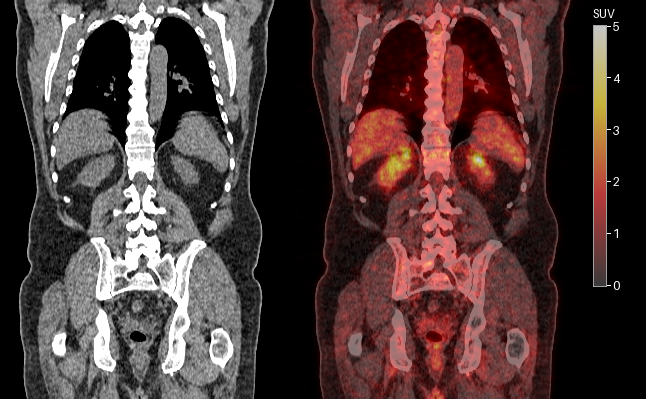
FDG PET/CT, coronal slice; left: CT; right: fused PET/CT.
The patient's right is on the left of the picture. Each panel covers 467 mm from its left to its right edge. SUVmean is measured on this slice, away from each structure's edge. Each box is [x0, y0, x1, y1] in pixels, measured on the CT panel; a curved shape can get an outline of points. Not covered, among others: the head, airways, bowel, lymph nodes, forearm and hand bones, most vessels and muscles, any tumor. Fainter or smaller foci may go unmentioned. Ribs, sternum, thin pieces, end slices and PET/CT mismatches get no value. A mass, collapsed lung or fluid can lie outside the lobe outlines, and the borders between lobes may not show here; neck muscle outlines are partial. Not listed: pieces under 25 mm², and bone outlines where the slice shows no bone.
The plane lies in the back part of the trunk.
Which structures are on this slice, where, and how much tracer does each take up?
[{"structure": "left kidney", "location": "[171, 155, 198, 183]", "uptake": "SUVmean 2.5"}, {"structure": "right kidney", "location": "[77, 154, 114, 186]", "uptake": "SUVmean 2.9"}, {"structure": "liver", "location": "[55, 111, 114, 168]", "uptake": "SUVmean 1.9"}, {"structure": "left lower lobe", "location": "[155, 58, 220, 147]", "uptake": "SUVmean 0.8"}, {"structure": "right lower lobe", "location": "[63, 60, 129, 145]", "uptake": "SUVmean 0.7"}, {"structure": "left upper lobe", "location": "[155, 19, 211, 85]", "uptake": "SUVmean 0.5"}, {"structure": "right upper lobe", "location": "[76, 21, 129, 78]", "uptake": "SUVmean 0.5"}, {"structure": "spleen", "location": "[173, 114, 228, 171]", "uptake": "SUVmean 1.8"}, {"structure": "aorta", "location": "[149, 45, 167, 121]", "uptake": "SUVmean 1.6"}, {"structure": "left deep back muscles", "location": "[145, 0, 164, 14] and [157, 229, 173, 239]", "uptake": "SUVmean 1.0"}, {"structure": "right deep back muscles", "location": "[110, 227, 130, 250] and [120, 0, 138, 16] and [123, 217, 128, 220]", "uptake": "SUVmean 1.1"}, {"structure": "left gluteus maximus", "location": "[216, 388, 222, 398]"}, {"structure": "right gluteus maximus", "location": "[41, 283, 59, 338] and [45, 358, 71, 398]", "uptake": "SUVmean 0.7"}, {"structure": "left gluteus medius", "location": "[191, 249, 236, 327]", "uptake": "SUVmean 0.6"}, {"structure": "right gluteus medius", "location": "[66, 242, 97, 301]", "uptake": "SUVmean 0.7"}, {"structure": "left gluteus minimus", "location": "[194, 315, 204, 321]"}, {"structure": "left ilium and ischium", "location": "outline 192,240 201,240 204,244 194,255 187,272 187,302 184,310 189,323 187,324 187,329 182,333 182,338 184,339 182,364 169,374 168,372 163,372 161,365 168,355 169,328 178,306 176,300 171,297 176,287 176,260 188,248", "uptake": "SUVmean 0.9"}, {"structure": "right hip bone", "location": "[94, 311, 114, 370]", "uptake": "SUVmean 1.0"}, {"structure": "right ilium", "location": "[91, 238, 111, 299]", "uptake": "SUVmean 1.5"}, {"structure": "sacrum", "location": "[110, 253, 175, 295]", "uptake": "SUVmean 1.4"}, {"structure": "left femur", "location": "[209, 328, 232, 368]", "uptake": "SUVmean 0.4"}, {"structure": "right femur", "location": "[52, 332, 64, 355]", "uptake": "SUVmean 0.3"}, {"structure": "left scapula", "location": "outline 204,4 209,9 216,9 219,4 222,6 220,10 225,21 225,36 230,39 234,56 235,80 231,95 220,30 218,24 205,14 203,10", "uptake": "SUVmean 0.8"}, {"structure": "right scapula", "location": "outline 63,11 69,17 73,17 74,21 64,30 58,59 50,81 49,95 46,100 46,67 51,52 56,51 59,46 62,35 61,17", "uptake": "SUVmean 1.0"}, {"structure": "vertebrae (parts of 17 levels)", "location": "[140, 4, 144, 12] and [157, 7, 162, 12] and [133, 13, 152, 20] and [124, 15, 138, 27] and [144, 19, 153, 29] and [144, 32, 149, 35] and [131, 34, 149, 50] and [131, 49, 148, 63] and [133, 62, 146, 76] and [130, 73, 145, 87] and [130, 88, 146, 102] and [127, 103, 147, 115] and [127, 118, 152, 130] and [126, 131, 153, 145] and [126, 148, 153, 166] and [129, 167, 139, 179] and [141, 167, 153, 179] and [123, 184, 154, 213] and [126, 202, 130, 213] and [150, 202, 165, 213] and [113, 210, 118, 214] and [130, 212, 151, 229] and [153, 221, 156, 228] and [127, 223, 129, 229] and [129, 229, 154, 246] and outline 155,238 158,242 158,250 156,248 154,249 152,258 149,259 142,252 137,258 129,258 127,251 132,253 134,249 139,249 140,247 153,249 155,246", "uptake": "SUVmean 1.8"}, {"structure": "right ribs", "location": "[110, 15, 125, 23] and [88, 21, 102, 31] and [129, 30, 131, 38] and [77, 39, 83, 50] and [72, 54, 78, 65] and [68, 69, 74, 80] and [65, 86, 71, 95] and [60, 103, 64, 113] and [53, 122, 57, 132] and [51, 146, 54, 154] and [52, 172, 56, 181] and [63, 197, 68, 201]"}, {"structure": "left ribs", "location": "[168, 7, 187, 18] and [154, 19, 159, 27] and [195, 26, 203, 36] and [204, 45, 210, 53] and [208, 60, 214, 70] and [212, 75, 217, 85] and [216, 94, 222, 104] and [221, 112, 226, 123] and [227, 133, 231, 143] and [230, 157, 234, 168] and [225, 182, 229, 190] and [211, 202, 215, 207]"}]
On PET there is increased uptake at [179, 155, 185, 164], in or next to the left kidney (peak above SUV 5, the top of the scale). On PET there is increased uptake at [108, 150, 111, 156], in or next to the right kidney (peak SUV 4.2 in this picture).